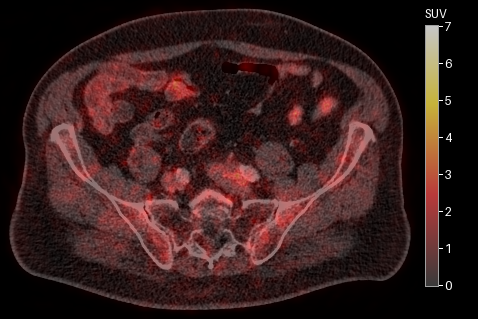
18F-FDG PET/CT, transverse slice; PET fused with CT.
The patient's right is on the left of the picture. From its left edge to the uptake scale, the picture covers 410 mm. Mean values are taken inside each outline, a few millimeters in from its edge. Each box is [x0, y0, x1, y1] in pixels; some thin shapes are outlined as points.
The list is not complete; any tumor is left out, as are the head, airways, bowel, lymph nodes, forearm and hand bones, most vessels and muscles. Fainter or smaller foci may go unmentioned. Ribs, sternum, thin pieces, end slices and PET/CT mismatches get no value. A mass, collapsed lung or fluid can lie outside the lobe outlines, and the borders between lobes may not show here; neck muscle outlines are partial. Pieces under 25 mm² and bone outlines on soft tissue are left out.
Pelvic level.
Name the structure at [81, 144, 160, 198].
Right iliopsoas, SUVmean 0.8.
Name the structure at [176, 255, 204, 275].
Right deep back muscles, SUVmean 0.9.
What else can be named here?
Right iliac artery: [175, 169, 187, 182]
Right gluteus medius: outline 51,155 60,161 67,175 79,187 117,216 129,230 126,235 113,234 90,223 70,219 51,206 47,197 47,159; SUVmean 0.8
Left deep back muscles: [221, 256, 246, 274]; SUVmean 0.8
Left iliac vein: [208, 163, 252, 195]; SUVmean 1.7
Left ilium: outline 351,120 370,126 373,134 356,165 344,179 320,194 294,221 273,256 261,263 252,262 251,251 257,235 276,217 280,201 307,197 334,176 345,156; SUVmean 1.5
Right ilium: outline 64,122 72,123 79,154 93,179 123,200 142,201 147,219 164,232 169,241 172,255 169,268 160,268 113,203 74,173 57,143 51,139 53,128; SUVmean 1.4
Right gluteus maximus: [67, 230, 149, 275]; SUVmean 0.6
Left iliac artery: [239, 166, 260, 180]
Left gluteus medius: outline 370,149 377,156 377,178 369,205 351,217 292,237 293,227 313,207 352,180; SUVmean 0.7
Left gluteus maximus: [273, 230, 352, 271]; SUVmean 0.5
Right iliac vein: [161, 173, 178, 189]; SUVmean 1.6
Left iliopsoas: [256, 129, 346, 197]; SUVmean 0.7
Sacrum: [145, 189, 278, 268]; SUVmean 1.0
Right gluteus minimus: [64, 161, 84, 185]